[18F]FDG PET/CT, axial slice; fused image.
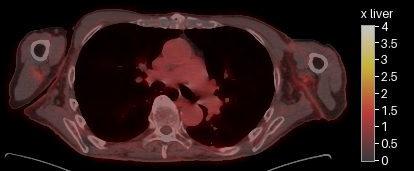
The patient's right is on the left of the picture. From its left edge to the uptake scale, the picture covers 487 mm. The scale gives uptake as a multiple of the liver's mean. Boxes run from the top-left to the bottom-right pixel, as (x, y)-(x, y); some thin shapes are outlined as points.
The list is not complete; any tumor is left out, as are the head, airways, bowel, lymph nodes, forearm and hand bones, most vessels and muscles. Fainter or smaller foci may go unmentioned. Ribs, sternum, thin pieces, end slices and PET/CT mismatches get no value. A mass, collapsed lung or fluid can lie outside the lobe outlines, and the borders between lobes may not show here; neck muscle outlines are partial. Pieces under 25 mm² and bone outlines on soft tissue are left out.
The slice passes through the chest.
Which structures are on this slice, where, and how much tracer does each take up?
Outlined structures:
- Lower lobe of the left lung: (186, 107)-(256, 147); about 0.2 x liver
- Lower lobe of the right lung: (79, 89)-(159, 141) and (164, 89)-(176, 98); about 0.2 x liver
- Upper lobe of the left lung: (185, 28)-(273, 122); about 0.1 x liver
- Upper lobe of the right lung: (75, 25)-(179, 101); about 0.1 x liver
- Aorta: (163, 38)-(191, 63) and (181, 105)-(202, 126); about 0.9 x liver
- Pulmonary artery: (159, 59)-(205, 89) and (207, 99)-(219, 113); about 0.9 x liver
- Left paraspinal muscles: (168, 143)-(196, 155); about 0.5 x liver
- Right paraspinal muscles: (137, 141)-(161, 153); about 0.5 x liver
- Left humerus: (309, 53)-(327, 72); about 0.2 x liver
- Right humerus: (30, 40)-(49, 60); about 0.2 x liver
- Left scapula: outline (280, 116) (283, 118) (283, 121) (265, 138) (256, 150) (253, 150) (262, 139) (270, 122); about 0.4 x liver
- Right scapula: outline (64, 118) (72, 120) (76, 124) (81, 139) (88, 149) (86, 152) (67, 128); about 0.5 x liver
- Sternum: (164, 14)-(190, 28)
- Vertebrae (parts of two levels): (142, 101)-(190, 147) and (162, 145)-(166, 157); about 0.6 x liver
- Right ribs: (82, 25)-(101, 44) and (69, 67)-(74, 87) and (70, 100)-(78, 110) and (75, 115)-(85, 127) and (150, 120)-(153, 128) and (88, 136)-(105, 148)
- Left ribs: (216, 23)-(222, 26) and (249, 29)-(264, 45) and (274, 69)-(279, 90) and (264, 107)-(273, 121) and (180, 125)-(184, 131) and (249, 127)-(261, 140) and (218, 147)-(239, 155)